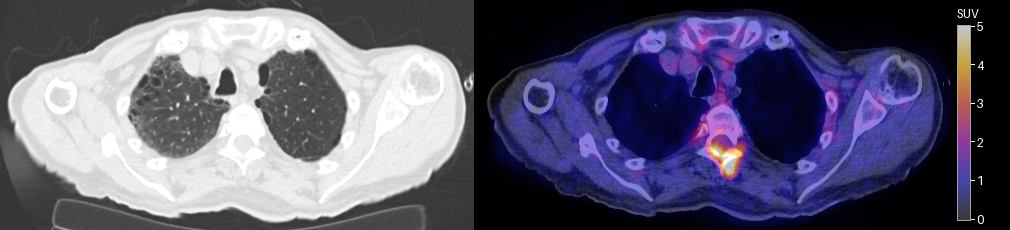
FDG PET/CT, axial view (lung window); left: CT; right: fused PET/CT.
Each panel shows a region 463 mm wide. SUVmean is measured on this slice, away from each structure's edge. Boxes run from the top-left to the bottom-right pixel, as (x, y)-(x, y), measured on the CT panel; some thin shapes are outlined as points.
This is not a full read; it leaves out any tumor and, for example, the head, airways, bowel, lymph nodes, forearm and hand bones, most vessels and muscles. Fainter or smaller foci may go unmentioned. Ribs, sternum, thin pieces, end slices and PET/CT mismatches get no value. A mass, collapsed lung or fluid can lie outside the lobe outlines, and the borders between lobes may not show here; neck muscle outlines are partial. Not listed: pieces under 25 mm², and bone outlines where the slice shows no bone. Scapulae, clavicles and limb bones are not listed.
Thoracic level.
Structures:
- Left upper lobe: (255, 49)-(347, 161); SUVmean 0.4
- Right upper lobe: (128, 55)-(230, 157); SUVmean 0.5
- Left deep back muscles: (248, 160)-(279, 182); SUVmean 0.8
- Right deep back muscles: (202, 158)-(237, 181); SUVmean 0.9
- Sternum: (208, 18)-(267, 43)
- Vertebrae (parts of two levels): (229, 105)-(256, 117) and outline (255, 117) (259, 120) (256, 144) (247, 133) (237, 134) (231, 142) (242, 154) (252, 148) (264, 152) (262, 156) (251, 159) (243, 171) (234, 159) (218, 151) (228, 145) (231, 122) (244, 122)
- Right ribs: (155, 31)-(187, 55) and (118, 97)-(128, 114) and (221, 125)-(228, 135) and (129, 138)-(140, 151) and (148, 158)-(165, 168)
- Left ribs: (286, 29)-(317, 54) and (348, 92)-(358, 113) and (342, 132)-(353, 148) and (317, 160)-(337, 173)
A focus of increased uptake lies at the edge of the spine, at (233, 144)-(260, 175); peak above SUV 5, the top of the scale. At the edge of a vertebra, degenerative change or muscle can take up FDG; infection, inflammation or a tumor can look the same.